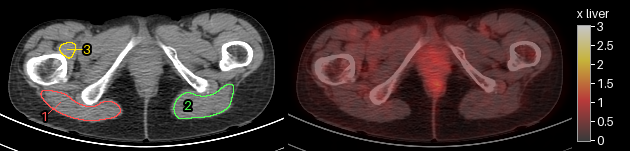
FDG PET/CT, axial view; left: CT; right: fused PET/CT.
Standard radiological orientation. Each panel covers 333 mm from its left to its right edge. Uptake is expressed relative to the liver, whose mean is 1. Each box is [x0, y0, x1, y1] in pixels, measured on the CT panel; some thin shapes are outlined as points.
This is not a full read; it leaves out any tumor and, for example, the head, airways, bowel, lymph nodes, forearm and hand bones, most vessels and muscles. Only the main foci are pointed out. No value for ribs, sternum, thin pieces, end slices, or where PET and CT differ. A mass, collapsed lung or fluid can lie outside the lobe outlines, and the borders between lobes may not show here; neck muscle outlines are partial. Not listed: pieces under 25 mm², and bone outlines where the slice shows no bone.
The slice passes through the pelvis.
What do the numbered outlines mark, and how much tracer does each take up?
1: right gluteus maximus, mean uptake 0.3 times the liver's
2: left gluteus maximus, mean uptake 0.3 times the liver's
3: right iliopsoas
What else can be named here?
Left inferior pubic (ischiopubic) ramus and ischium: outline 159,43 172,48 178,60 188,70 206,81 205,91 197,91 182,76; mean uptake 0.4 times the liver's
Right inferior pubic (ischiopubic) ramus and ischium: outline 132,39 137,42 118,63 99,98 92,104 87,104 82,99 82,91 106,74; mean uptake 0.5 times the liver's
Left femur: [220, 41, 252, 70]; mean uptake 0.4 times the liver's
Right femur: [26, 53, 66, 85]; mean uptake 0.4 times the liver's